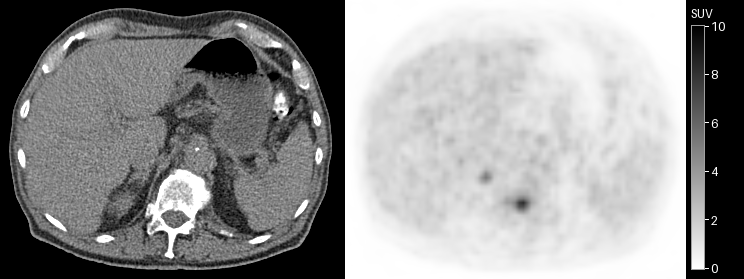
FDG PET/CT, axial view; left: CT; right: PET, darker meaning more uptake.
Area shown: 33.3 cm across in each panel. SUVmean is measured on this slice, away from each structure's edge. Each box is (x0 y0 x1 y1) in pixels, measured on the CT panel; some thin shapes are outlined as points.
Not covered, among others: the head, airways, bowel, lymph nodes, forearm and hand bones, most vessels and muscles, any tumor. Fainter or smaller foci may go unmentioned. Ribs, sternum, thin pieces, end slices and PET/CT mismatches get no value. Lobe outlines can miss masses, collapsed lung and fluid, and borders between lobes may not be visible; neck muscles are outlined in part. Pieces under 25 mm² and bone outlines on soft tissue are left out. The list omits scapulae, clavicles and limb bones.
The slice passes through the abdomen.
[{"structure": "right adrenal gland", "location": "(129 168 151 186)"}, {"structure": "right kidney", "location": "(109 190 137 215)"}, {"structure": "liver", "location": "(24 39 206 232)", "uptake": "SUVmean about 1.8"}, {"structure": "pancreas", "location": "(176 99 217 116)"}, {"structure": "spleen", "location": "(235 120 312 230)", "uptake": "SUVmean about 1.8"}, {"structure": "stomach", "location": "(169 36 271 155)", "uptake": "SUVmean about 0.8"}, {"structure": "aorta", "location": "(184 145 214 170)", "uptake": "SUVmean about 2.0"}, {"structure": "inferior vena cava", "location": "(129 142 157 169)", "uptake": "SUVmean about 1.9"}, {"structure": "portal and splenic vein", "location": "(109 111 123 127)"}, {"structure": "left deep back muscles", "location": "(176 234 245 260)", "uptake": "SUVmean about 0.8"}, {"structure": "right deep back muscles", "location": "(107 230 165 255)", "uptake": "SUVmean about 0.8"}, {"structure": "vertebra", "location": "(147 170 208 256)", "uptake": "SUVmean about 2.1 outside the focus"}, {"structure": "right ribs", "location": "(21 100 29 116) and (18 148 24 166) and (146 208 151 215) and (45 213 64 229) and (96 236 112 241)"}, {"structure": "left ribs", "location": "(313 111 318 124) and (316 148 322 163) and (295 199 308 216) and (250 234 271 243)"}]
There is a focus of increased uptake in the spine (peak SUV 8.1 in this picture), at (166 196 185 211). There is a focus of increased uptake over the right adrenal gland (peak SUV 5.1 in this picture), at (137 172 145 180).